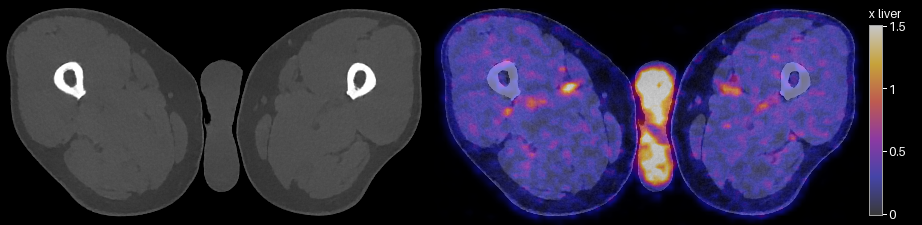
PET/CT with FDG, transverse slice (bone window); CT on the left, PET fused with CT on the right.
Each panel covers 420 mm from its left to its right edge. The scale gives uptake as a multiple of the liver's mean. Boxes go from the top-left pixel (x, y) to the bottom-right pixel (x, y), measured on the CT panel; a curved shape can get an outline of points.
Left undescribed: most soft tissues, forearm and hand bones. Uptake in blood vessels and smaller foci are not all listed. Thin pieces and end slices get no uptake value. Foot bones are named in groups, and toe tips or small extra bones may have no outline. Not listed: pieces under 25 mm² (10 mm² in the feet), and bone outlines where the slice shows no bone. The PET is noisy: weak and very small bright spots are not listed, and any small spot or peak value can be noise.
Thigh level.
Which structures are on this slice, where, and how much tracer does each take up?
Structures:
Left femur: (346, 61) to (377, 98); about 0.2 x liver
Right femur: (52, 60) to (85, 98); about 0.2 x liver
An area of increased uptake lies between the thighs, covering (199, 67) to (240, 184); peak above the display maximum of 1.5 x liver. A focus of increased uptake lies in the right thigh, at (127, 82) to (143, 94); peak above the display maximum of 1.5 x liver. Blood vessels and other physiologic uptake can look like this, as can disease.